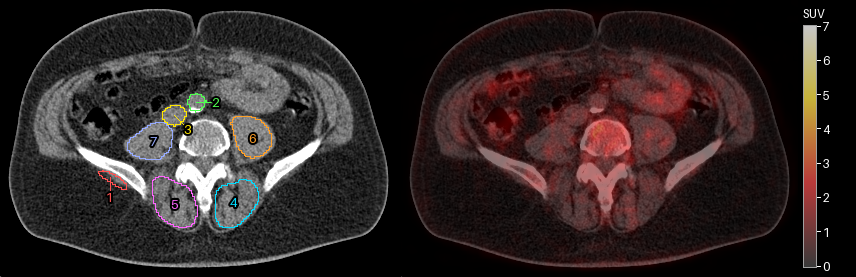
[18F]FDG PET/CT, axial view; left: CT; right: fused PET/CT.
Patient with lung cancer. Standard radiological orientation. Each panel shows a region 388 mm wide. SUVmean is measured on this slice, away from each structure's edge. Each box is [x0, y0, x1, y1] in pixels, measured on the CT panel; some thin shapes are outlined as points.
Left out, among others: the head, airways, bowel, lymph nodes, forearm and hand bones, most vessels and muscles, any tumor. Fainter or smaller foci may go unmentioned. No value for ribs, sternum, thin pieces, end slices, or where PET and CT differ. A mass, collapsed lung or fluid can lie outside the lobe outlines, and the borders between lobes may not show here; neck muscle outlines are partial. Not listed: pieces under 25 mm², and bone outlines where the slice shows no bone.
Level of the iliac crests.
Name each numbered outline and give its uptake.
1: right gluteus medius
2: aorta, SUVmean about 1.1
3: inferior vena cava, SUVmean about 1.0
4: left deep back muscles, SUVmean about 0.7
5: right deep back muscles, SUVmean about 0.6
6: left psoas, SUVmean about 1.0
7: right psoas, SUVmean about 0.8
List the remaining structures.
Left ilium: outline 317,138 321,138 321,143 310,157 282,175 268,191 263,189 269,170 277,162 299,152; SUVmean about 0.8
Right ilium: outline 79,145 132,167 146,185 146,197 143,198 119,175 82,157 77,152; SUVmean about 1.0
Vertebrae (parts of two levels): [179, 119, 228, 155] and [180, 164, 225, 211] and [176, 164, 184, 178] and [226, 165, 233, 178]; SUVmean about 2.0